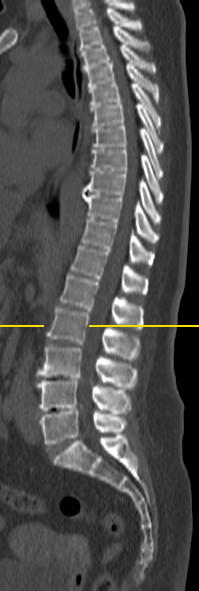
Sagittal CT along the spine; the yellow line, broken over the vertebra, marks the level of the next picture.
Level: L2.
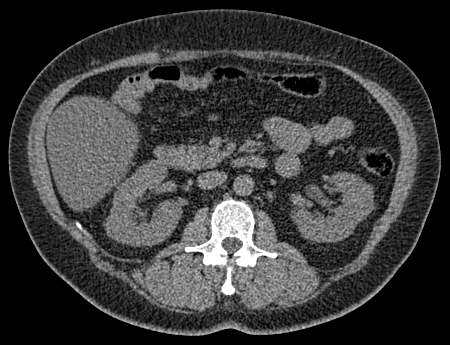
Axial CT, soft-tissue window.
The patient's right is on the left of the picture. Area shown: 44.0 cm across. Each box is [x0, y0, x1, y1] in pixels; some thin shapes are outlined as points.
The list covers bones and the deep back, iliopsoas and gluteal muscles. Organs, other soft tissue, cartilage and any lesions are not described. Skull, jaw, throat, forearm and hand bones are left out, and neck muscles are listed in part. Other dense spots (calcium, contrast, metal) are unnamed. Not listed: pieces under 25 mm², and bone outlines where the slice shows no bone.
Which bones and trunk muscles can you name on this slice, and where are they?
| Structure | Location |
|---|---|
| part of L1 | [223, 272, 233, 293] and [212, 255, 225, 263] and [239, 257, 247, 265] |
| L2 vertebra | outline 229,200 244,203 250,209 253,215 251,243 260,251 276,256 260,254 251,265 244,254 234,256 243,246 238,236 223,237 219,245 225,254 215,254 208,263 203,262 205,255 202,251 186,251 186,247 201,246 211,239 215,207 |
| left deep back muscles | [239, 257, 313, 306] |
| right deep back muscles | [145, 255, 221, 308] |
| left psoas | [255, 210, 276, 245] |
| right psoas | [183, 209, 207, 242] |